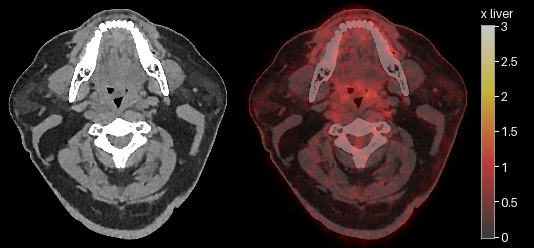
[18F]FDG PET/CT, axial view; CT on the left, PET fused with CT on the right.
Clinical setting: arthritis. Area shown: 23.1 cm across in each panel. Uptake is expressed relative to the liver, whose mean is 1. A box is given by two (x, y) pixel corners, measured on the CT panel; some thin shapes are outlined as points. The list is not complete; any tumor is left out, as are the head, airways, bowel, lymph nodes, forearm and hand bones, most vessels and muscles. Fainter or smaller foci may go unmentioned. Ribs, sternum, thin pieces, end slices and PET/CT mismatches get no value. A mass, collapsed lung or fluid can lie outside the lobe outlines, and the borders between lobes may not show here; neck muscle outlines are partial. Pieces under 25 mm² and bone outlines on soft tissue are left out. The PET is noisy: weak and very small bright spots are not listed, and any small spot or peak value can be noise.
Level of the upper cervical spine.
The cervical vertebra is at (107, 117)-(132, 136) and (142, 124)-(151, 130) and (87, 125)-(95, 133) and (124, 136)-(146, 152) and (96, 139)-(117, 153), mean uptake 0.4 times the liver's.